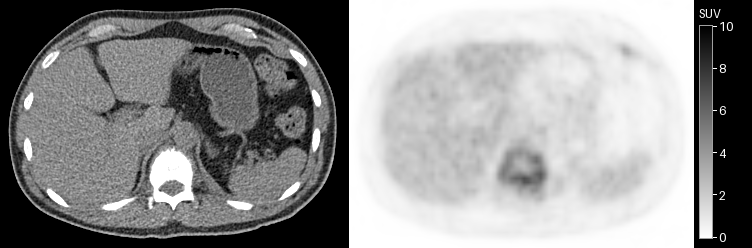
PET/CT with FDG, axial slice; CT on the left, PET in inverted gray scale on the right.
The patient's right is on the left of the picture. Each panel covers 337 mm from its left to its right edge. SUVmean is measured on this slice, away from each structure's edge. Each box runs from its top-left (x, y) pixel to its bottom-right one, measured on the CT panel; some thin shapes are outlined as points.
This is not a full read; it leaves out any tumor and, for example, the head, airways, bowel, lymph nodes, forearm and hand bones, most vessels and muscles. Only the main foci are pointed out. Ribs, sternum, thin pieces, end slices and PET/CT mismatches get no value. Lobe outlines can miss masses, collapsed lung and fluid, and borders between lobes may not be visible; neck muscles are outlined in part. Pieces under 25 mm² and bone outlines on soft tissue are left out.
Abdomen.
| Structure | Location | Uptake |
|---|---|---|
| left adrenal gland | (206, 139) to (217, 156) | - |
| liver | (30, 37) to (191, 201) | SUVmean 2.3 |
| spleen | (229, 146) to (306, 201) | SUVmean 2.1, similar to the liver |
| stomach | (176, 43) to (257, 130) | SUVmean 1.3, below the liver |
| aorta | (173, 123) to (197, 147) | SUVmean 2.1, similar to the liver |
| inferior vena cava | (138, 126) to (162, 148) | SUVmean 2.4, similar to the liver |
| portal and splenic vein | (116, 108) to (135, 119) and (246, 149) to (257, 159) and (261, 148) to (274, 158) | - |
| left deep back muscles | (178, 197) to (237, 225) | SUVmean 0.8 |
| right deep back muscles | (110, 203) to (169, 224) | SUVmean 0.6 |
| vertebra | (150, 151) to (192, 207) | no mean, as the focus overlaps it |
| right ribs | (42, 51) to (58, 67) and (24, 92) to (32, 107) and (24, 139) to (31, 159) and (47, 189) to (66, 205) and (103, 200) to (130, 208) | - |
| left ribs | (290, 49) to (305, 65) and (312, 89) to (319, 104) and (313, 128) to (319, 148) and (281, 182) to (299, 198) and (228, 201) to (251, 208) | - |
There is a focus of increased uptake at the edge of the spine (peak SUV 7.0 in this picture), at (150, 149) to (197, 191). At the edge of a vertebra, degenerative change or muscle can take up FDG; infection, inflammation or a tumor can look the same.